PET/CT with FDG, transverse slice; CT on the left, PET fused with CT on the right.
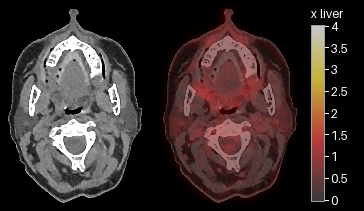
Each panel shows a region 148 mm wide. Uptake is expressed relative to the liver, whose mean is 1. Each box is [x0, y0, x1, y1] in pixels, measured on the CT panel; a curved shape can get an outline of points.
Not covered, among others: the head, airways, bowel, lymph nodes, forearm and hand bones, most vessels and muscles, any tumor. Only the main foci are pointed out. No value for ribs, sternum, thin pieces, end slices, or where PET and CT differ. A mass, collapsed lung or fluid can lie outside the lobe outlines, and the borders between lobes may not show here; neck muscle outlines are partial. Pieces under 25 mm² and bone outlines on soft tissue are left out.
Level of the upper cervical spine.
| Structure | Location |
|---|---|
| cervical vertebra | outline 73,118 79,123 93,123 98,127 95,142 84,158 84,169 73,168 68,158 54,148 54,138 50,135 55,129 64,148 79,155 85,149 88,132 92,132 93,127 86,126 85,132 79,135 63,134 63,124 |